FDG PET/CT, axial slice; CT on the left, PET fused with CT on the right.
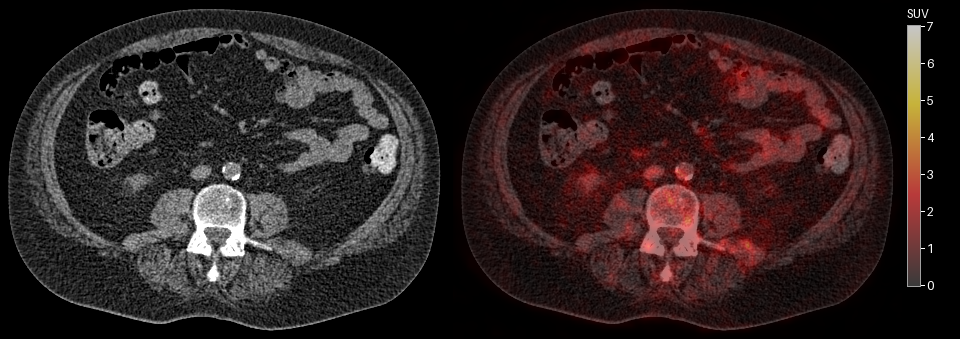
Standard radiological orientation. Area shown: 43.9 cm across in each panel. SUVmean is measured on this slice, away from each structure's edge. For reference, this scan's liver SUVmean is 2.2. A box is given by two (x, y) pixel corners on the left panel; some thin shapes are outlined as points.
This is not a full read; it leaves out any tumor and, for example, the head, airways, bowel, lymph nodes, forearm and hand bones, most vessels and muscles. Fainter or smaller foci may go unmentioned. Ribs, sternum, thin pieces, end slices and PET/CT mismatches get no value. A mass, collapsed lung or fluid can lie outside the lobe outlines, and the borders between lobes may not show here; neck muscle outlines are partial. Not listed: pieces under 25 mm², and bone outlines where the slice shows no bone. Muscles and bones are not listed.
Abdomen.
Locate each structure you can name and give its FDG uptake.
| Structure | Location | Uptake |
|---|---|---|
| right kidney | (129, 174)-(145, 190) | - |
| aorta | (223, 161)-(240, 179) | SUVmean 1.8, below the liver |
| inferior vena cava | (191, 164)-(210, 179) | SUVmean 2.1, similar to the liver |